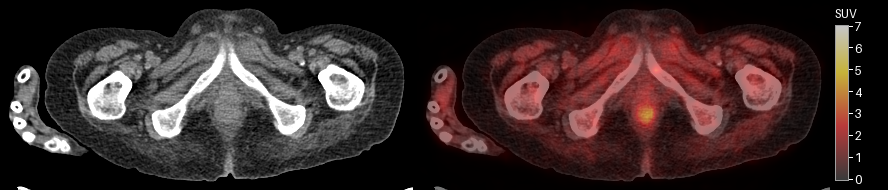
PET/CT with FDG, axial slice; left: CT; right: fused PET/CT.
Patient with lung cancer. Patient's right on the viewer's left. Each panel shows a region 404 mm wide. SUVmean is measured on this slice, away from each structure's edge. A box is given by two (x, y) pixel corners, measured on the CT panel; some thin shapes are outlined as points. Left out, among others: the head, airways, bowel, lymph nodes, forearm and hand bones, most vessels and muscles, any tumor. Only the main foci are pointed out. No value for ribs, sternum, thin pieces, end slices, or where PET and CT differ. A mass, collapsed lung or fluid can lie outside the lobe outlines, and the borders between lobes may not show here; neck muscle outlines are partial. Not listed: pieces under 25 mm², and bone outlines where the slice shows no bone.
Pelvic level.
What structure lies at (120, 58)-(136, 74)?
Right iliopsoas.
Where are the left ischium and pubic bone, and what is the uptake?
Outline (231, 48) (242, 67) (273, 97) (286, 105) (304, 108) (304, 121) (295, 131) (282, 133) (270, 106) (234, 73) (228, 59); SUVmean 1.5.
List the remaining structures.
Right ischium and pubic bone: outline (222, 49) (224, 61) (221, 68) (212, 81) (185, 105) (178, 133) (162, 136) (154, 127) (154, 112) (176, 105) (200, 75) (211, 67); SUVmean 1.6
Right gluteus maximus: (113, 125)-(204, 162); SUVmean 0.9
Right femur: (87, 71)-(131, 119); SUVmean 1.4
Left iliopsoas: (313, 55)-(329, 68)
Left femur: (318, 65)-(364, 110); SUVmean 1.4
Left gluteus maximus: (256, 115)-(355, 158); SUVmean 1.0
Further areas of uptake in the abdomen or pelvis: (228, 112)-(234, 117); peak SUV 4.2 in this picture.